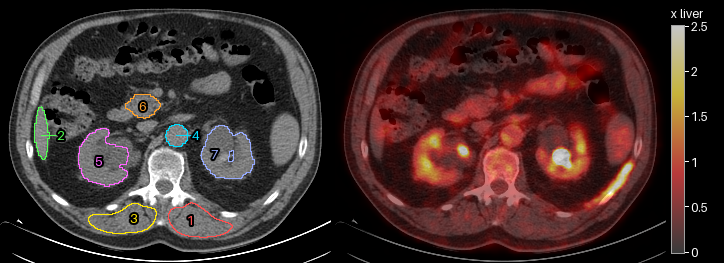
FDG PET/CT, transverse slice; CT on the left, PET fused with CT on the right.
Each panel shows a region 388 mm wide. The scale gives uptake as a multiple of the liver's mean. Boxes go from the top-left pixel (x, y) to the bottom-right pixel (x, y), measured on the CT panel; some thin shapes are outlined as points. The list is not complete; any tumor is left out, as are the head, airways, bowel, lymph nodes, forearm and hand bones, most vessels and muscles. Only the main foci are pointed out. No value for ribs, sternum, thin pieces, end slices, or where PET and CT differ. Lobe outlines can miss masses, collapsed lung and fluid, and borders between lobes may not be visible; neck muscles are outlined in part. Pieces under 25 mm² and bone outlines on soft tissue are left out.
The slice passes through the abdomen.
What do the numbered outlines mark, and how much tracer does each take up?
1: left deep back muscles, mean uptake 0.3 times the liver's
2: liver
3: right deep back muscles, mean uptake 0.4 times the liver's
4: aorta, mean uptake 1.0 times the liver's
5: right kidney, mean uptake 1.1 times the liver's
6: pancreas, mean uptake 0.7 times the liver's
7: left kidney, mean uptake 1.4 times the liver's
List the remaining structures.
Spleen: (270, 112) to (299, 164); mean uptake 0.7 times the liver's
Inferior vena cava: (137, 120) to (156, 132)
Right psoas: (139, 171) to (145, 183)
Vertebra: (130, 149) to (193, 204); mean uptake 1.0 times the liver's
Right ribs: (27, 141) to (31, 157) and (53, 194) to (66, 205) and (106, 205) to (116, 209)
Left ribs: (299, 138) to (306, 156) and (265, 191) to (278, 204) and (222, 212) to (236, 216)
Increased uptake in or close to the left kidney lies at (217, 149) to (236, 168); peak above 2.5 times the liver's mean, the top of the scale. On PET there is increased uptake at (96, 139) to (101, 145) and (123, 146) to (132, 154), in or next to the right kidney (brightest of these: peak above 2.5 times the liver's mean, the top of the scale).
Further areas of uptake in the abdomen or pelvis: (272, 164) to (296, 194); peak above 2.5 times the liver's mean, the top of the scale.